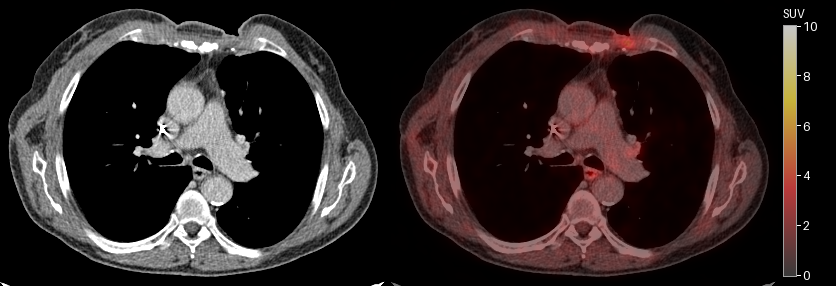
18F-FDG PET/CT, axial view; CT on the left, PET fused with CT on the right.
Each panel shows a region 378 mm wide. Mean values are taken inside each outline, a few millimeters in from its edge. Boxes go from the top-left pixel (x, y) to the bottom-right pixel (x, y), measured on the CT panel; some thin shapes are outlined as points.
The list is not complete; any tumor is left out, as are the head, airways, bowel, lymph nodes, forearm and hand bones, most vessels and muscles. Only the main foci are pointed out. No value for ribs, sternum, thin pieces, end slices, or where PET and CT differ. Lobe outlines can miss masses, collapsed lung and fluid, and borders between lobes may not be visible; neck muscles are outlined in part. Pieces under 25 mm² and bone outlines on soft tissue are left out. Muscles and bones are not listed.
The slice passes through the chest.
The left lower lobe is at (217, 182) to (310, 246), SUVmean 0.3. Right lower lobe, outline (170, 167) (189, 167) (190, 178) (161, 228) (135, 240) (111, 238) (96, 228) (123, 223) (141, 212) (151, 202), SUVmean 0.4. Left upper lobe, (217, 52) to (321, 194), SUVmean 0.4. Right upper lobe (63, 42) to (198, 226): SUVmean 0.3. Aorta, (168, 86) to (204, 121) and (202, 176) to (232, 205), SUVmean 1.4. The pulmonary artery is at outline (211, 99) (223, 107) (227, 132) (249, 164) (250, 174) (244, 180) (237, 180) (222, 171) (210, 152) (201, 145) (171, 148) (161, 155) (153, 152) (157, 142) (172, 142) (178, 138) (199, 118), SUVmean 1.5.
Focal uptake in the chest, left of the midline, at (226, 37) to (243, 48): peak SUV 4.3 in this picture. A focus of increased uptake lies in the chest, near the midline, next to the aorta, at (197, 170) to (206, 177); peak SUV 3.7 in this picture.